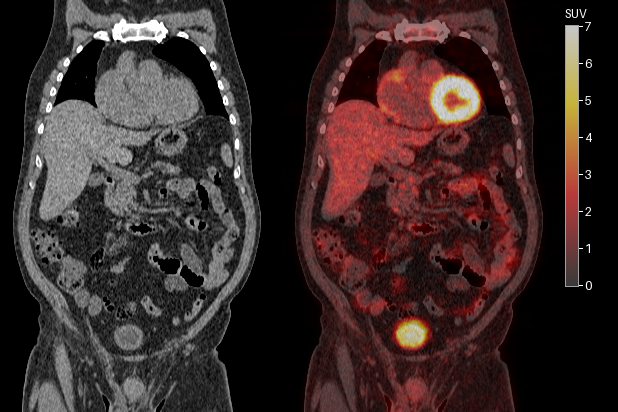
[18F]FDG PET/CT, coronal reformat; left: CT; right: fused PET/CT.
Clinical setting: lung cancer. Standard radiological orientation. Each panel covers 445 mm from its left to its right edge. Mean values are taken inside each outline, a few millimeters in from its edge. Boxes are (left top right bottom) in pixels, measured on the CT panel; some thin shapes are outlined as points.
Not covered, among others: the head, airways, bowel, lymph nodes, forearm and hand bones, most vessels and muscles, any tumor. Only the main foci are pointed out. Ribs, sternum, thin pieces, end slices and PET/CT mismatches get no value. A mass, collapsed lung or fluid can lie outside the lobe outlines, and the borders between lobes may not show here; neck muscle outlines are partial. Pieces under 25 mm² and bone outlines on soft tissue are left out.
The plane lies in the middle of the trunk.
Urinary bladder, (116 326 140 345), peak over SUV 7, where the scale ends. Gallbladder (87 174 101 186): SUVmean about 0.8. Liver (38 101 157 220): SUVmean about 2.0. The right middle lobe is at (55 69 95 106), SUVmean about 0.5. Left upper lobe outline 175,37 180,37 192,43 206,60 217,86 226,117 219,113 205,113 204,103 196,87 196,82 172,63 153,53 155,47 164,45: SUVmean about 0.4. The right upper lobe is at (66 41 103 74), SUVmean about 0.5. Pancreas (107 178 134 214) and (151 161 179 173): SUVmean about 1.3. Spleen at (221 144 232 166). The stomach is at (155 127 187 154), SUVmean about 1.0. Myocardium (144 77 198 123): SUVmean about 6.5. Right atrium, (95 71 138 126), SUVmean about 1.9. Left ventricle (156 82 192 117): SUVmean about 5.2. Right ventricle, (134 97 152 124), SUVmean about 1.5. The aorta is at (118 52 142 93), SUVmean about 1.6. Portal and splenic vein outline 93,155 103,157 105,161 109,161 119,169 128,170 137,176 149,170 152,173 148,177 140,179 138,183 134,183 105,169 93,158: SUVmean about 1.2. Junction of the right ventricular outflow tract and the main pulmonary artery, (139 60 162 85), SUVmean about 1.8. Sternum: (119 21 156 40). The right ribs are at (94 32 104 38) and (77 47 81 51) and (64 58 68 66) and (57 73 61 81) and (50 88 54 95) and (46 103 50 111) and (38 124 42 132) and (36 155 40 166). Left ribs at (162 26 167 36) and (177 32 187 38) and (200 47 204 53) and (210 62 214 70) and (218 81 222 89) and (223 96 226 104) and (229 114 234 124) and (235 139 237 149) and (234 167 239 177).